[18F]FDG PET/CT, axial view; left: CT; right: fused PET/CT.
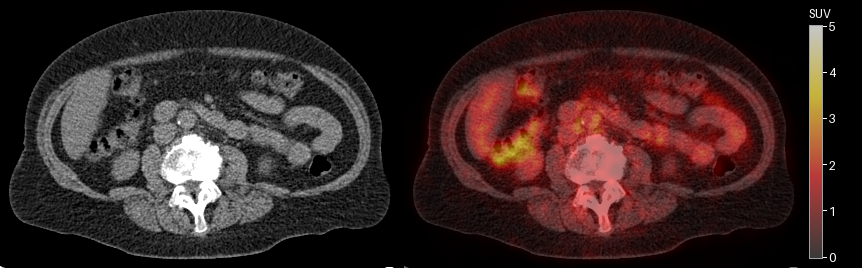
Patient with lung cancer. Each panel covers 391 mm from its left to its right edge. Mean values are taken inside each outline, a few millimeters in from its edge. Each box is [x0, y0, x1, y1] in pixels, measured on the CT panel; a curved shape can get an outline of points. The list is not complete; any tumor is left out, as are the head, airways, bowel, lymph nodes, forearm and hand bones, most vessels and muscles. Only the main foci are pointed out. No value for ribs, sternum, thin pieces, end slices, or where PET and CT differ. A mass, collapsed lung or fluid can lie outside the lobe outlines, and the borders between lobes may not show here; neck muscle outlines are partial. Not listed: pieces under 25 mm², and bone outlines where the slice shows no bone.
Abdominal level.
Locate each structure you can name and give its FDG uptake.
Structures:
Left kidney: [259, 158, 270, 171]
Right kidney: [111, 150, 138, 180]
Liver: [60, 70, 110, 158]; mean SUV 1.6
Aorta: [177, 110, 196, 129]; mean SUV 2.0
IVC: [154, 122, 175, 143]; mean SUV 1.6
Left paraspinal muscles: [208, 190, 267, 229]; mean SUV 0.8
Right paraspinal muscles: [128, 202, 190, 232]; mean SUV 1.0
Left psoas muscle: [222, 145, 246, 180]; mean SUV 1.1
Right psoas muscle: [142, 145, 162, 191]; mean SUV 1.0
Vertebrae (parts of two levels): [162, 135, 221, 183] and [200, 175, 221, 198] and [170, 185, 182, 206] and [180, 188, 213, 231]; mean SUV 1.2